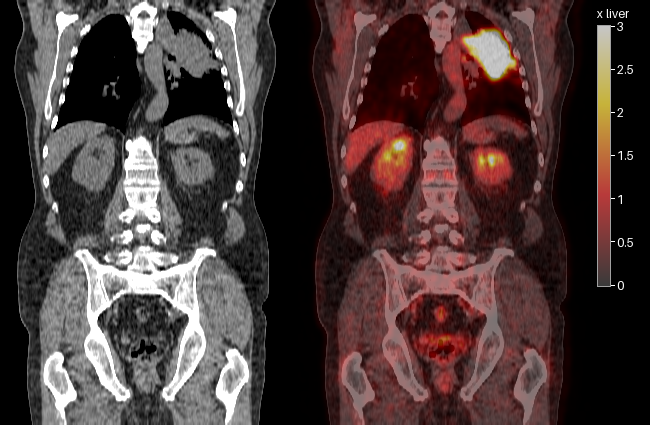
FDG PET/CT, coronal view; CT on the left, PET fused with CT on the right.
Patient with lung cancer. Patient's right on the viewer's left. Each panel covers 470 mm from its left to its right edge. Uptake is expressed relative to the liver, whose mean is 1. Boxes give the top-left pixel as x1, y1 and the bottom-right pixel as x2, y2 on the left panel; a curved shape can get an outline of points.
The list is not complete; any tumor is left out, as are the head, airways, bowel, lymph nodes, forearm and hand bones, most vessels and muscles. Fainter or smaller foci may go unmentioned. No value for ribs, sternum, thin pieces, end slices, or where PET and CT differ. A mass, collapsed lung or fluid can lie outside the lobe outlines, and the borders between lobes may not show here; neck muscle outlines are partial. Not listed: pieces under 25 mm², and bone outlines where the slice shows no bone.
The plane lies in the back part of the trunk.
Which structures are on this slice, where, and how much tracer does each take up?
Anatomy and uptake:
- Left kidney: x1=171 y1=147 x2=213 y2=186; about 1.2 x liver
- Right kidney: x1=73 y1=134 x2=114 y2=190; about 1.4 x liver
- Liver: x1=47 y1=122 x2=104 y2=174; mean uptake on this slice 1.0 times the whole liver's mean
- Lower lobe of the left lung: x1=165 y1=81 x2=231 y2=121; about 0.2 x liver
- Lower lobe of the right lung: x1=56 y1=59 x2=139 y2=130; about 0.3 x liver
- Upper lobe of the left lung: x1=169 y1=12 x2=191 y2=30
- Upper lobe of the right lung: x1=73 y1=16 x2=136 y2=74; about 0.3 x liver
- Spleen: x1=164 y1=116 x2=227 y2=143; about 0.6 x liver
- Aorta: x1=144 y1=22 x2=171 y2=121; about 0.7 x liver
- Pulmonary artery: x1=175 y1=69 x2=177 y2=74
- Left paraspinal muscles: x1=150 y1=0 x2=164 y2=5
- Right paraspinal muscles: x1=121 y1=0 x2=137 y2=8
- Left gluteus medius: x1=199 y1=259 x2=250 y2=349; about 0.3 x liver
- Right gluteus medius: x1=42 y1=256 x2=82 y2=352; about 0.3 x liver
- Left gluteus minimus: x1=208 y1=328 x2=222 y2=346
- Left psoas muscle: x1=160 y1=184 x2=179 y2=240; about 0.3 x liver
- Right psoas muscle: x1=105 y1=178 x2=122 y2=230; about 0.2 x liver
- Left iliac bone, acetabulum and ischium: outline 200,247 207,247 208,250 214,250 215,253 215,255 207,255 206,258 202,259 195,275 199,327 202,328 205,337 205,349 194,371 178,387 172,399 165,399 162,396 162,391 175,377 181,341 189,324 187,312 176,305 183,277 183,266 187,266 188,262 195,258 195,253; about 0.3 x liver
- Right pelvic bone: outline 77,250 87,250 92,258 98,262 98,265 101,266 98,280 106,305 105,308 98,312 96,324 106,341 115,377 120,386 125,387 125,390 128,391 126,399 116,399 115,394 111,393 104,383 101,383 99,375 90,359 87,358 84,349 87,334 90,333 90,325 87,318 88,281 83,262 75,255; about 0.4 x liver
- Sacrum: x1=99 y1=266 x2=182 y2=305; about 0.5 x liver
- Left femur: x1=216 y1=350 x2=248 y2=424; about 0.2 x liver
- Right femur: x1=44 y1=353 x2=75 y2=424; about 0.2 x liver
- Left scapula: outline 230,6 235,12 234,36 244,87 242,115 237,115 236,111 240,99 241,84 233,31 227,21 222,21 221,18 215,15 215,12 224,12; about 0.2 x liver
- Right scapula: outline 60,9 61,12 68,12 69,16 77,16 77,18 76,21 70,21 66,25 59,37 55,77 49,91 51,111 50,118 47,121 45,118 45,103 57,52 59,31 56,16; about 0.3 x liver
- Vertebrae (parts of 11 levels): x1=143 y1=0 x2=146 y2=2 and x1=132 y1=3 x2=156 y2=11 and x1=162 y1=3 x2=167 y2=8 and x1=131 y1=12 x2=153 y2=36 and x1=135 y1=37 x2=150 y2=49 and x1=134 y1=137 x2=146 y2=143 and x1=126 y1=147 x2=155 y2=161 and x1=124 y1=166 x2=158 y2=183 and x1=125 y1=187 x2=158 y2=205 and x1=120 y1=209 x2=136 y2=221 and x1=141 y1=209 x2=159 y2=221 and x1=137 y1=225 x2=150 y2=227 and x1=108 y1=231 x2=131 y2=243 and x1=151 y1=231 x2=165 y2=243 and x1=140 y1=247 x2=149 y2=249 and x1=105 y1=250 x2=131 y2=261 and x1=128 y1=253 x2=177 y2=268; about 0.6 x liver
- Right ribs: x1=127 y1=16 x2=131 y2=24 and x1=80 y1=25 x2=89 y2=36 and x1=71 y1=47 x2=76 y2=55 and x1=67 y1=62 x2=71 y2=71 and x1=63 y1=78 x2=68 y2=86 and x1=59 y1=94 x2=63 y2=105 and x1=51 y1=116 x2=56 y2=127 and x1=43 y1=147 x2=47 y2=158 and x1=44 y1=175 x2=47 y2=186 and x1=53 y1=203 x2=56 y2=211
- Left ribs: x1=154 y1=19 x2=157 y2=24 and x1=206 y1=31 x2=213 y2=40 and x1=216 y1=50 x2=221 y2=58 and x1=222 y1=66 x2=226 y2=74 and x1=225 y1=81 x2=229 y2=90 and x1=227 y1=97 x2=232 y2=108 and x1=233 y1=122 x2=237 y2=133 and x1=241 y1=153 x2=245 y2=165 and x1=237 y1=181 x2=242 y2=190 and x1=223 y1=203 x2=226 y2=208
On PET there is increased uptake at x1=181 y1=156 x2=185 y2=161 and x1=190 y1=156 x2=196 y2=165, in or next to the left kidney (highest among them: peak above the display maximum of 3 x liver). On PET there is increased uptake at x1=87 y1=153 x2=92 y2=158 and x1=95 y1=141 x2=107 y2=152, in or next to the right kidney (highest among them: peak above the display maximum of 3 x liver).
An area of increased uptake lies in the chest, left of the midline, covering x1=165 y1=28 x2=218 y2=80; peak above the display maximum of 3 x liver.